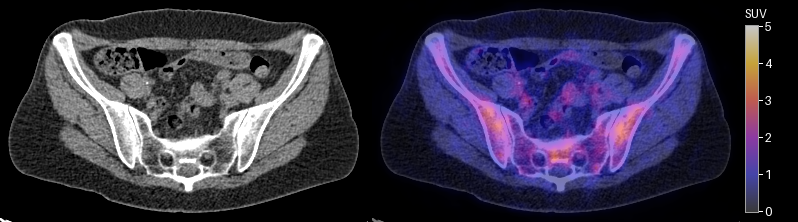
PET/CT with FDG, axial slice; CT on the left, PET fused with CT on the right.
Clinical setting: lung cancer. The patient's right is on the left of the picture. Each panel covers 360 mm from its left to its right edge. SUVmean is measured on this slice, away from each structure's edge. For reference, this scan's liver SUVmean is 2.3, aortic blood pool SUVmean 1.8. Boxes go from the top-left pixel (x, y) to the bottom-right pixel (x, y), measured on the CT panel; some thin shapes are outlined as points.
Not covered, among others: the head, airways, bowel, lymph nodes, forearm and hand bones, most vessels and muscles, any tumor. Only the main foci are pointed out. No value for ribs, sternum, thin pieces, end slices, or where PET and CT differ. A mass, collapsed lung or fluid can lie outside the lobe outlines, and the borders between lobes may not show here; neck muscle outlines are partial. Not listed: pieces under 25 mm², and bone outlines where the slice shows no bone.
Pelvis.
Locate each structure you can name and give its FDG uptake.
Left iliac vein: (223, 93) to (237, 105). Right iliac vein at (144, 86) to (149, 94). Left paraspinal muscles: (204, 180) to (217, 186). The right paraspinal muscles are at (153, 177) to (180, 186). The left gluteus maximus is at outline (298, 138) (305, 140) (305, 146) (297, 156) (267, 169) (248, 182) (238, 182) (256, 163), mean SUV 0.7. Right gluteus maximus, outline (61, 126) (77, 130) (113, 160) (128, 167) (142, 182) (123, 179) (73, 151) (59, 137), mean SUV 0.7. Left gluteus medius outline (320, 61) (325, 64) (328, 77) (322, 108) (308, 125) (263, 153) (259, 147) (267, 127) (278, 112) (303, 91) (313, 67): mean SUV 0.8. The right gluteus medius is at outline (50, 69) (57, 70) (69, 88) (100, 113) (111, 132) (108, 145) (93, 139) (85, 129) (66, 119) (53, 106) (47, 88), mean SUV 0.9. Right gluteus minimus: (59, 63) to (89, 99). The left iliopsoas muscle is at outline (295, 55) (299, 55) (299, 60) (294, 76) (280, 94) (266, 102) (235, 99) (227, 88) (232, 78) (243, 73) (258, 84) (259, 90) (266, 89) (280, 77), mean SUV 0.9. Right iliopsoas muscle (81, 63) to (145, 100): mean SUV 1.0. The left iliac bone is at outline (307, 33) (314, 33) (322, 43) (300, 82) (271, 113) (251, 163) (238, 171) (236, 137) (244, 112) (250, 107) (269, 103) (286, 89) (295, 76) (303, 37), mean SUV 2.1. Right iliac bone, outline (61, 32) (71, 33) (75, 57) (89, 83) (104, 97) (131, 109) (128, 112) (138, 138) (134, 166) (127, 165) (119, 157) (106, 112) (76, 82) (61, 53) (53, 45) (53, 38), mean SUV 2.0. Sacrum (130, 109) to (243, 191): mean SUV 1.7.